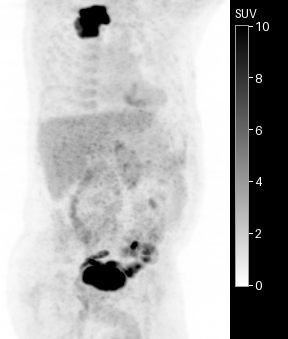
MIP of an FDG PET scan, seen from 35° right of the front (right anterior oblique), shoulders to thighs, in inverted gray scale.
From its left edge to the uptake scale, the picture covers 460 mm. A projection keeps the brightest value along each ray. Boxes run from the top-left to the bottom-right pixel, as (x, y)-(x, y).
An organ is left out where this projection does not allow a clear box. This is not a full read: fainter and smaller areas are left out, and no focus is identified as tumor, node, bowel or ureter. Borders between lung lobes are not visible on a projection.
From top to bottom:
Heart: (99, 73)-(173, 114); SUV up to 4.5 here
Liver: (38, 109)-(159, 206); around SUV 2.9 as projected
Left kidney: (109, 139)-(148, 195); SUV up to 5.4 here
Right kidney: (45, 138)-(82, 185); SUV up to 4.1 here
Bladder: (78, 250)-(141, 293); peak above the display maximum of SUV 10
Increased uptake in the chest, right of the midline covers (72, 4)-(112, 39) (peak above the display maximum of SUV 10).
Further increased uptake at (128, 240)-(155, 263), (70, 205)-(79, 221), (80, 232)-(90, 243), (148, 199)-(156, 209) and (121, 245)-(128, 255) (highest among them: peak above the display maximum of SUV 10) lies outside the named organs, though on this projection it may overlap them. There is also increased uptake at (83, 174)-(93, 182) on this projection (SUV up to 4.9 here).